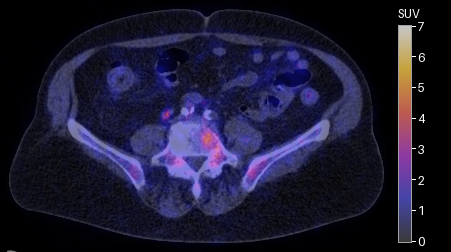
[18F]FDG PET/CT, transverse slice; PET fused with CT.
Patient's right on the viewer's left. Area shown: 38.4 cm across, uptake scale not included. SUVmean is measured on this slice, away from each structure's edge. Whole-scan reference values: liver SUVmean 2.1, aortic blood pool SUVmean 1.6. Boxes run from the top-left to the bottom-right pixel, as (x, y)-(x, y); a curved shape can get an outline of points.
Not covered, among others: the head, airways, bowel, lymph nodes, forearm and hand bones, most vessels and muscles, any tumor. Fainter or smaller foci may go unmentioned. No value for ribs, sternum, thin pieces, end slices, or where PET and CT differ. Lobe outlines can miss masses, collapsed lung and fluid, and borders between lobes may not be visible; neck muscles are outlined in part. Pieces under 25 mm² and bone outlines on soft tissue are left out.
Lower abdomen, at the iliac crests.
Structures:
- Left common iliac artery: (204, 110)-(218, 119)
- Right common iliac artery: (181, 103)-(193, 115)
- Left common iliac vein: (188, 114)-(206, 122)
- Right common iliac vein: (171, 116)-(180, 121)
- Left deep back muscles: (204, 182)-(240, 213); SUVmean 0.7
- Right deep back muscles: (145, 176)-(190, 215); SUVmean 0.6
- Left gluteus medius: (261, 143)-(318, 184); SUVmean 0.8
- Right gluteus medius: outline (79, 145) (86, 145) (109, 157) (124, 171) (127, 178) (122, 181) (103, 166) (91, 161) (80, 153) (77, 149); SUVmean 0.6
- Left psoas: (225, 119)-(260, 152); SUVmean 0.9
- Right psoas: (131, 125)-(163, 153); SUVmean 0.8
- Left ilium: outline (322, 119) (329, 122) (329, 130) (323, 139) (307, 142) (271, 162) (253, 189) (244, 190) (242, 177) (253, 159) (293, 142); SUVmean 1.8
- Right ilium: outline (70, 117) (100, 142) (138, 160) (144, 177) (141, 189) (137, 190) (130, 176) (109, 156) (71, 135) (67, 124); SUVmean 1.5
- Vertebrae (parts of two levels): (153, 123)-(236, 187) and (176, 168)-(189, 178) and (193, 187)-(200, 196); SUVmean 1.9